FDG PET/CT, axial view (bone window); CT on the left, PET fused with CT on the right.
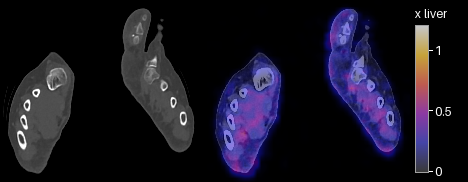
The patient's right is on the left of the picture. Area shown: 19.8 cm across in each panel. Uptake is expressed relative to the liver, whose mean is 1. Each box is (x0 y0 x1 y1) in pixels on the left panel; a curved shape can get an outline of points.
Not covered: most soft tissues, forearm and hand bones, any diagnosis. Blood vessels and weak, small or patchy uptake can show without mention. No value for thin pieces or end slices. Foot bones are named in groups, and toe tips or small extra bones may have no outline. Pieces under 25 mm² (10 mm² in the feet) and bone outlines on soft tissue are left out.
The slice passes through the ankles or feet.
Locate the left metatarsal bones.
At (144 68 167 91) and (179 111 187 125) and (170 95 176 108).
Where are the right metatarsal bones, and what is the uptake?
Outline 35,88 40,88 40,94 30,98 24,151 19,146 16,132 24,101 31,97 31,92 and (47 66 67 91); mean uptake 0.1 times the liver's.
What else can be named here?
Left toe bones: (133 25 141 42) and (148 55 156 67)